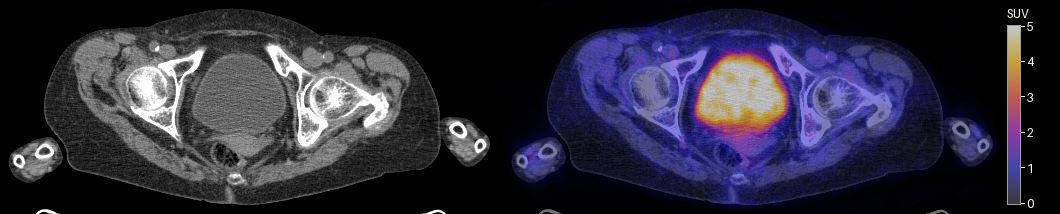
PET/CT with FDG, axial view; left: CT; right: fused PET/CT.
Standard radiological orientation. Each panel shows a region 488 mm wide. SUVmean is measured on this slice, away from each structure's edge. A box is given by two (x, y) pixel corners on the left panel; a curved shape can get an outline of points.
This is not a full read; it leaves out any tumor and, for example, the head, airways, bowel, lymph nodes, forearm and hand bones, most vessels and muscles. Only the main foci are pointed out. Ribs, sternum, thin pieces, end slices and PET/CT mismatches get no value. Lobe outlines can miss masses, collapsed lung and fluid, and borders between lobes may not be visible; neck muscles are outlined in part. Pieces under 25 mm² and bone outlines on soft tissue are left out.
Pelvic level.
[{"structure": "urinary bladder", "location": "(192, 53)-(284, 132)", "uptake": "peak above SUV 5, the top of the scale"}, {"structure": "left femoral artery", "location": "(322, 51)-(334, 61)"}, {"structure": "right external iliac or femoral artery", "location": "(148, 42)-(158, 52)"}, {"structure": "left femoral vein", "location": "(304, 48)-(321, 66)", "uptake": "SUVmean 1.2"}, {"structure": "right external iliac or femoral vein", "location": "(159, 45)-(175, 57)"}, {"structure": "left gluteus maximus", "location": "outline (353, 130) (371, 130) (372, 134) (348, 147) (332, 163) (283, 180) (269, 183) (256, 180) (262, 168) (292, 161)", "uptake": "SUVmean 0.8"}, {"structure": "right gluteus maximus", "location": "outline (99, 111) (112, 111) (126, 119) (151, 141) (194, 162) (206, 177) (203, 180) (181, 177) (139, 154) (99, 117)", "uptake": "SUVmean 0.7"}, {"structure": "right gluteus medius", "location": "(76, 59)-(110, 109)", "uptake": "SUVmean 0.9"}, {"structure": "right gluteus minimus", "location": "outline (107, 64) (112, 65) (110, 83) (123, 99) (124, 106) (114, 101) (99, 83) (99, 78)"}, {"structure": "left iliopsoas", "location": "(335, 61)-(358, 81)", "uptake": "SUVmean 1.2"}, {"structure": "right iliopsoas", "location": "(127, 45)-(150, 60)"}, {"structure": "left acetabulum, superior pubic ramus and ischium", "location": "outline (270, 45) (280, 47) (288, 58) (315, 75) (304, 91) (304, 103) (324, 116) (327, 126) (309, 146) (302, 146) (298, 141) (298, 79) (292, 74) (282, 75) (276, 69) (268, 52)", "uptake": "SUVmean 1.2"}, {"structure": "right hip bone around the acetabulum", "location": "outline (198, 50) (201, 50) (201, 57) (197, 67) (184, 76) (178, 91) (174, 111) (178, 135) (175, 138) (136, 114) (133, 108) (157, 104) (170, 87) (170, 79) (165, 81) (154, 67) (171, 59) (187, 58)", "uptake": "SUVmean 1.0"}, {"structure": "coccyx or lowest sacrum", "location": "(230, 173)-(244, 184)"}, {"structure": "left femur", "location": "(309, 76)-(387, 127)", "uptake": "SUVmean 0.8"}, {"structure": "right femur", "location": "(126, 65)-(167, 109)", "uptake": "SUVmean 0.5"}]